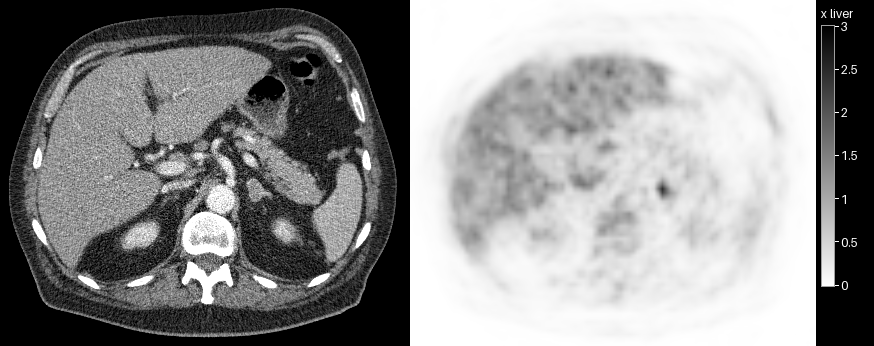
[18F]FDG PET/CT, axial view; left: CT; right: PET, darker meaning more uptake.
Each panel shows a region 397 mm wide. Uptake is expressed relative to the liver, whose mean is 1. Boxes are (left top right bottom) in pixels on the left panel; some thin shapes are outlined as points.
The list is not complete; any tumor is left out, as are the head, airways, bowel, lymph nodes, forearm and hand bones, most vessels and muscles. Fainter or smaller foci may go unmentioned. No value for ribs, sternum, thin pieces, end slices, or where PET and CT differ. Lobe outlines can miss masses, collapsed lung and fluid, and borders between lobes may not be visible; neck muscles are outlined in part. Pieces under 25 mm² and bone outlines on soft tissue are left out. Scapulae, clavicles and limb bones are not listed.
Abdominal level.
[{"structure": "left adrenal gland", "location": "(247 179 271 203)", "uptake": "mean uptake 1.6 times the liver's"}, {"structure": "right adrenal gland", "location": "(163 198 171 204)"}, {"structure": "left kidney", "location": "(275 221 292 241)"}, {"structure": "right kidney", "location": "(122 222 157 247)"}, {"structure": "liver", "location": "(38 46 270 267)", "uptake": "mean uptake on this slice 1.0 times the whole liver's mean"}, {"structure": "pancreas", "location": "outline 236,128 246,128 259,139 268,139 271,146 282,151 289,161 297,162 301,170 311,174 314,183 323,191 319,203 298,203 284,193 278,181 270,175 272,170 259,160 258,154 239,144 247,139 235,133 and (223 125 232 130)", "uptake": "mean uptake 0.5 times the liver's"}, {"structure": "spleen", "location": "(310 162 362 263)", "uptake": "mean uptake 0.4 times the liver's"}, {"structure": "stomach", "location": "(238 74 289 140)", "uptake": "mean uptake 0.4 times the liver's"}, {"structure": "aorta", "location": "(206 185 234 213)", "uptake": "mean uptake 0.5 times the liver's"}, {"structure": "inferior vena cava", "location": "(164 181 189 189)"}, {"structure": "portal and splenic vein", "location": "(155 161 185 175) and (244 153 262 173)"}, {"structure": "left deep back muscles", "location": "(216 278 286 309)", "uptake": "mean uptake 0.2 times the liver's"}, {"structure": "right deep back muscles", "location": "(126 275 198 306)", "uptake": "mean uptake 0.2 times the liver's"}, {"structure": "vertebrae (parts of two levels)", "location": "(184 211 229 238) and (186 245 229 255) and (183 262 195 283) and (221 264 231 284) and (190 268 225 303)"}, {"structure": "right ribs", "location": "(33 148 40 167) and (33 221 46 244) and (79 276 98 287) and (129 276 152 286)"}, {"structure": "left ribs", "location": "(351 91 363 121) and (363 151 369 169) and (355 224 369 247) and (307 275 328 286) and (253 276 274 287)"}]